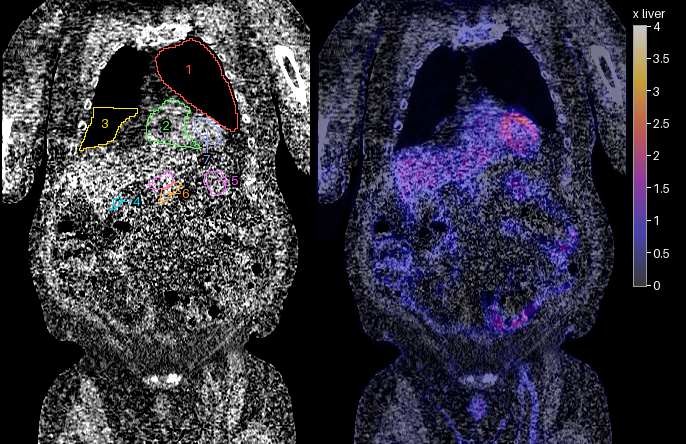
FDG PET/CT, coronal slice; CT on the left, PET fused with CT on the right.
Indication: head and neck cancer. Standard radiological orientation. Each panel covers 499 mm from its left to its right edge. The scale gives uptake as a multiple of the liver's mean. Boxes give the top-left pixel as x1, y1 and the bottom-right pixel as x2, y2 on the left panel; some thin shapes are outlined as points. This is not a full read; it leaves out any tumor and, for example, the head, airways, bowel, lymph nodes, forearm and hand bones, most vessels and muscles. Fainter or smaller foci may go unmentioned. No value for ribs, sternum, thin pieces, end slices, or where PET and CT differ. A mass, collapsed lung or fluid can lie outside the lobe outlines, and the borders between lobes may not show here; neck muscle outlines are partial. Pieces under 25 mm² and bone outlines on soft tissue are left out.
The plane lies in the front part of the trunk.
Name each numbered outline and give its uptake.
1: left upper lobe, mean uptake 0.1 times the liver's
2: right ventricle, mean uptake 0.9 times the liver's
3: right middle lobe, mean uptake 0.1 times the liver's
4: gallbladder
5: stomach, mean uptake 0.6 times the liver's
6: pancreas
7: left ventricle, mean uptake 1.2 times the liver's
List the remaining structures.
Liver: x1=77 y1=147 x2=196 y2=219; mean uptake on this slice 1.0 times the whole liver's mean
Right upper lobe: x1=93 y1=48 x2=148 y2=107; mean uptake 0.1 times the liver's
Myocardium: x1=185 y1=110 x2=225 y2=148; mean uptake 1.6 times the liver's
Left pubic bone near the pubic tubercle: x1=167 y1=375 x2=179 y2=381
Right pubic bone near the pubic tubercle: x1=151 y1=378 x2=156 y2=381
Left humerus: x1=275 y1=44 x2=306 y2=106; mean uptake 0.2 times the liver's
Right humerus: x1=2 y1=116 x2=11 y2=151 and x1=2 y1=163 x2=4 y2=173; mean uptake 0.3 times the liver's
Sternum: x1=136 y1=22 x2=174 y2=46
Right ribs: x1=114 y1=42 x2=121 y2=49 and x1=99 y1=62 x2=104 y2=68 and x1=91 y1=78 x2=96 y2=85 and x1=85 y1=100 x2=90 y2=107 and x1=79 y1=122 x2=85 y2=129 and x1=71 y1=145 x2=76 y2=153
Left ribs: x1=186 y1=26 x2=189 y2=31 and x1=202 y1=37 x2=209 y2=41 and x1=218 y1=54 x2=224 y2=62 and x1=225 y1=70 x2=231 y2=78 and x1=235 y1=92 x2=240 y2=102 and x1=242 y1=114 x2=248 y2=122 and x1=247 y1=138 x2=253 y2=147